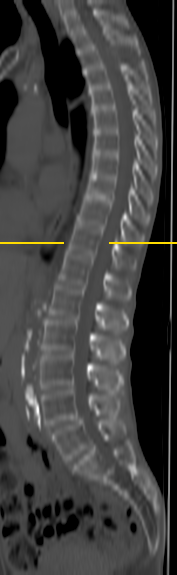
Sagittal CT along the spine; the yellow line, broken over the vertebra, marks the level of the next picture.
Level: T11.
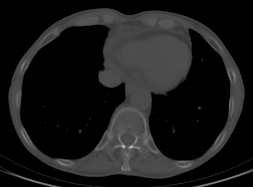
Transverse CT slice, bone window.
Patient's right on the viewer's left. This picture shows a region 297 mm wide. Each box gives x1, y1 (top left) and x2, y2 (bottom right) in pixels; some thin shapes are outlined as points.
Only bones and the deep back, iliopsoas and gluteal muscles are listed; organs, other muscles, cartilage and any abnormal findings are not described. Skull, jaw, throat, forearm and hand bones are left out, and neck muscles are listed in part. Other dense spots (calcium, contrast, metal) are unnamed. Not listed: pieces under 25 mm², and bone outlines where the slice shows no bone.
Part of T10 at x1=121 y1=152 x2=132 y2=170. The T11 vertebra is at x1=105 y1=108 x2=148 y2=156. The left 6th rib is at x1=207 y1=37 x2=221 y2=51. Left 7th rib: x1=227 y1=70 x2=235 y2=84. Left 8th rib: x1=229 y1=99 x2=233 y2=115. The left 9th rib is at x1=213 y1=131 x2=224 y2=148. Left 10th rib: x1=174 y1=162 x2=191 y2=167. Left 11th rib: x1=146 y1=135 x2=158 y2=153. Right 6th rib: x1=42 y1=30 x2=56 y2=44. The right 7th rib is at x1=21 y1=61 x2=28 y2=73. The right 8th rib is at x1=17 y1=91 x2=20 y2=107. The right 9th rib is at x1=21 y1=127 x2=32 y2=146. Right 10th rib at x1=57 y1=159 x2=73 y2=165. Right 11th rib: x1=95 y1=132 x2=108 y2=149. Left deep back muscles: x1=131 y1=157 x2=169 y2=171. Right deep back muscles: x1=83 y1=154 x2=120 y2=168.